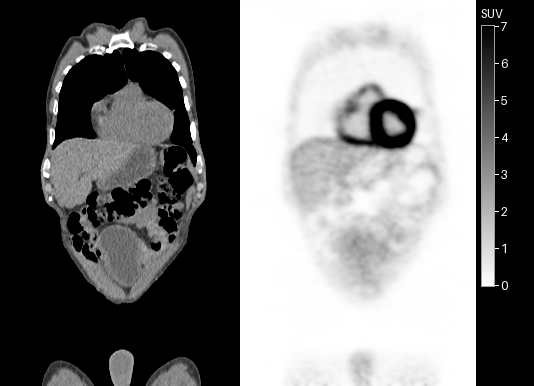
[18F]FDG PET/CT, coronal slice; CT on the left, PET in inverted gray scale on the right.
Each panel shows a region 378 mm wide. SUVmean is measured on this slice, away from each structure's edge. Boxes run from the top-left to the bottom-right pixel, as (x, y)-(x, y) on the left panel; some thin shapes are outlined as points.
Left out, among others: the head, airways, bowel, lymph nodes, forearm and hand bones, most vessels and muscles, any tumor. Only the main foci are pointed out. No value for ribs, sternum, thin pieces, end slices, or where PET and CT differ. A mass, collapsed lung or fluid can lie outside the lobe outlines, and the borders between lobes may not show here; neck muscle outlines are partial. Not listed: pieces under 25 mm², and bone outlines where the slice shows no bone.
The plane lies in the front part of the trunk.
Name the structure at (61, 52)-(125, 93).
Right upper lobe, SUVmean 0.3.
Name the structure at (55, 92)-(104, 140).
Right middle lobe, SUVmean 0.3.
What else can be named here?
Left lower lobe: (183, 142)-(195, 160)
Right atrium: (93, 101)-(102, 111)
Stomach: (98, 146)-(155, 188); SUVmean 1.3
Myocardium: (133, 101)-(173, 141); above SUV 7, the top of the scale
Liver: (51, 137)-(137, 207); SUVmean 2.0
Left ribs: (150, 45)-(153, 48) and (162, 52)-(170, 59) and (171, 62)-(179, 70) and (179, 77)-(184, 87) and (184, 97)-(188, 110) and (190, 122)-(194, 140) and (196, 156)-(200, 160)
Left upper lobe: (123, 49)-(190, 143); SUVmean 0.4
Right lower lobe: (53, 141)-(60, 145)
Right ribs: (77, 56)-(83, 63) and (63, 66)-(70, 74) and (57, 82)-(62, 93) and (53, 101)-(57, 113) and (51, 129)-(54, 143) and (44, 159)-(48, 171)
Left ventricle: (140, 105)-(168, 136); SUVmean 4.3
Right ventricle: (99, 84)-(146, 141); SUVmean 3.0
Sternum: (107, 34)-(132, 51)